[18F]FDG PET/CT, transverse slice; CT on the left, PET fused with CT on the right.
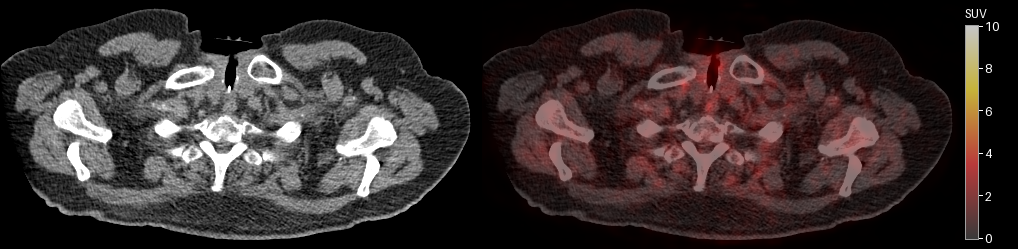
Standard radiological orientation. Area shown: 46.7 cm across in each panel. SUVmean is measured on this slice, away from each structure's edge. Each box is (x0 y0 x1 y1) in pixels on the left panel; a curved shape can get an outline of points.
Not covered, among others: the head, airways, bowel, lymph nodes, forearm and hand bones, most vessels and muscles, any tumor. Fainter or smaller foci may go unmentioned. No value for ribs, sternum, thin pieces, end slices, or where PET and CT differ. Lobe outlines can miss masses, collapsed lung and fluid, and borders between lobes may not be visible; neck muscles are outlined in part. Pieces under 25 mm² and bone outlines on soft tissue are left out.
The slice passes through the thoracic inlet.
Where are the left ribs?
At (275 123 299 142) and (262 151 269 158).
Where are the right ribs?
At (155 121 180 136) and (172 146 184 154).
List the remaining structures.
Left scapula: outline 377,116 392,124 396,137 390,145 375,152 378,171 369,184 368,193 360,195 358,188 366,160 361,155 345,156 338,145 362,136 369,122; SUVmean 1.3
Right deep back muscles: (181 158 213 185); SUVmean 1.1
Right thyroid lobe: (207 75 225 102); SUVmean 1.4
Left clavicle: (248 56 285 82); SUVmean 1.0
Right scapula: outline 68,99 81,106 89,122 110,131 105,142 84,139 80,143 79,158 89,172 83,180 77,176 67,156 73,136 54,121 57,107; SUVmean 1.2
Left deep back muscles: (228 160 259 189); SUVmean 1.1
Vertebrae (parts of two levels): outline 221,117 230,118 232,121 234,121 240,127 240,139 237,142 241,144 245,144 247,146 247,148 243,149 236,157 234,157 228,163 228,165 225,167 225,171 223,172 222,186 220,187 220,189 214,189 212,188 212,186 214,185 215,182 215,163 214,160 201,148 200,143 205,141 206,144 208,144 209,146 213,147 214,151 217,154 220,155 228,154 231,151 232,147 236,146 238,143 236,140 234,140 233,142 231,140 227,139 212,140 209,139 206,136 206,130 209,128 209,126 212,123 214,123 218,118 and (183 146 200 160) and (244 150 260 163); SUVmean 1.3
Right clavicle: (165 67 213 88); SUVmean 0.7
Left thyroid lobe: (235 75 253 97); SUVmean 1.8